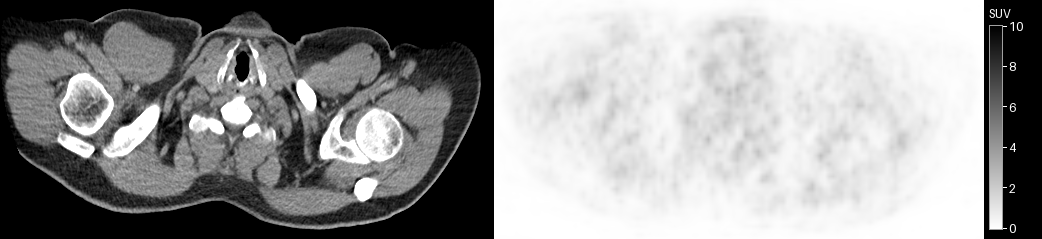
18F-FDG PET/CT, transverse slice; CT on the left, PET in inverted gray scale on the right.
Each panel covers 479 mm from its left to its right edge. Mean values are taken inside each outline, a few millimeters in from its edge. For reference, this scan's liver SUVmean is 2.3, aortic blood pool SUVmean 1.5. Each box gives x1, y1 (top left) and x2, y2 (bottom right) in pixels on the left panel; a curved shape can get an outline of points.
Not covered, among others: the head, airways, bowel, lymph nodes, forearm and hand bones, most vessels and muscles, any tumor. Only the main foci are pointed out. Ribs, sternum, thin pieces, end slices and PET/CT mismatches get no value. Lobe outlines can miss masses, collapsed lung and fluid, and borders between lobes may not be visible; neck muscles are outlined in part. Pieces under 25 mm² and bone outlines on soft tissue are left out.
Level of the lower cervical spine.
[{"structure": "left deep back muscles (part)", "location": "x1=236 y1=140 x2=263 y2=173", "uptake": "SUVmean 1.4"}, {"structure": "right deep back muscles (part)", "location": "x1=193 y1=134 x2=222 y2=166", "uptake": "SUVmean 1.2"}, {"structure": "left clavicle", "location": "x1=296 y1=79 x2=315 y2=112", "uptake": "SUVmean 1.0"}, {"structure": "right clavicle", "location": "x1=104 y1=104 x2=159 y2=156", "uptake": "SUVmean 1.1"}, {"structure": "left humerus", "location": "x1=355 y1=109 x2=403 y2=161", "uptake": "SUVmean 0.7"}, {"structure": "right humerus", "location": "x1=60 y1=73 x2=113 y2=135", "uptake": "SUVmean 1.2"}, {"structure": "left scapula", "location": "x1=320 y1=113 x2=372 y2=163 and x1=354 y1=178 x2=377 y2=200", "uptake": "SUVmean 1.1"}, {"structure": "right scapula", "location": "x1=58 y1=134 x2=93 y2=157", "uptake": "SUVmean 0.6"}, {"structure": "vertebrae (parts of two levels)", "location": "x1=221 y1=98 x2=251 y2=123 and x1=189 y1=116 x2=223 y2=131 and x1=243 y1=124 x2=274 y2=140 and x1=212 y1=129 x2=222 y2=132 and x1=243 y1=130 x2=256 y2=135", "uptake": "SUVmean 1.6"}]